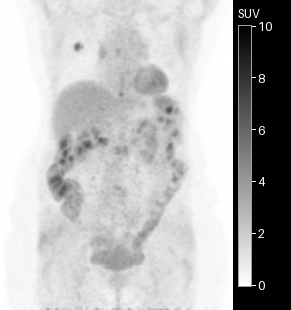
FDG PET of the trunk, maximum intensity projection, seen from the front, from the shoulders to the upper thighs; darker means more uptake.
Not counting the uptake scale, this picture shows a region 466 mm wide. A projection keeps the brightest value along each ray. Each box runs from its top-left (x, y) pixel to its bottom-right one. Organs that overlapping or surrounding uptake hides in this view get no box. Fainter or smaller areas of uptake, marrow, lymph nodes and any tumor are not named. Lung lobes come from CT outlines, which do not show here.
Organs that stand out:
Heart: (100, 59) to (170, 102); peak SUV 4.9 in this picture
Liver: (51, 79) to (140, 142); projected value about SUV 2.8
Left kidney: (131, 113) to (161, 171); peak SUV 4.5 in this picture
Right kidney: (63, 119) to (105, 174); peak SUV 6.0 in this picture
Urinary bladder: (90, 243) to (143, 271); peak SUV 4.2 in this picture
A focus of increased uptake lies in the lower chest or upper abdomen, left of the midline, at (163, 104) to (173, 114); peak SUV 6.9 in this picture. A focus of increased uptake lies in the right lung field, in or next to the right upper lobe, at (73, 42) to (80, 51); peak SUV 5.7 in this picture.
Further areas of uptake project over the abdomen or pelvis at (48, 168) to (72, 198), (77, 138) to (92, 155), (58, 155) to (74, 166), (58, 138) to (67, 150), (96, 138) to (107, 145) and (165, 141) to (172, 151); brightest of these: peak SUV 6.7 in this picture.